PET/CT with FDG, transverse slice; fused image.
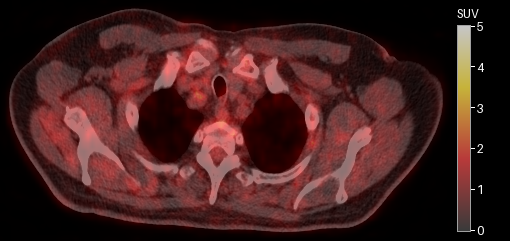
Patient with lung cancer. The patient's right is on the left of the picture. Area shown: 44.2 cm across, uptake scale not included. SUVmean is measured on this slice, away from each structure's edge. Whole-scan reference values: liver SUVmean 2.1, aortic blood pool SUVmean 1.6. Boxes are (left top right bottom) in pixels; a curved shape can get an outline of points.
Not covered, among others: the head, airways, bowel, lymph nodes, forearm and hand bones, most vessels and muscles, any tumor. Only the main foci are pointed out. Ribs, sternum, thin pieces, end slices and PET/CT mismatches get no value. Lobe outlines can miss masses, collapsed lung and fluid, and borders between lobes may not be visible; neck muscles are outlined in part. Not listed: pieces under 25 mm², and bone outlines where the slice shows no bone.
The slice passes through the thoracic inlet.
Anatomy and uptake:
Left upper lobe: (245 95 304 170); SUVmean 0.5, well below the liver
Right upper lobe: (141 89 198 159); SUVmean 0.4, well below the liver
Left thyroid lobe: (223 72 242 99); SUVmean 1.0, below the liver
Right thyroid lobe: (203 68 219 92)
Left deep back muscles: (221 175 249 204); SUVmean 0.8
Right deep back muscles: (178 169 209 197); SUVmean 0.7
Left clavicle: (233 54 261 77); SUVmean 1.5
Right clavicle: (184 49 209 72); SUVmean 1.3
Left scapula: outline 362,126 370,129 371,138 355,155 354,166 345,181 345,200 339,202 336,199 339,184 333,177 307,191 299,199 298,207 293,209 295,198 308,183 330,173 340,164 351,136; SUVmean 0.7
Right scapula: outline 74,106 86,112 108,149 124,162 130,175 142,182 140,186 126,180 122,170 113,164 113,159 100,152 89,155 89,183 82,180 77,157 80,139 64,121 66,107; SUVmean 1.0
Sternum: (199 41 211 49) and (232 50 238 55)
Vertebrae (parts of three levels): (206 121 235 133) and (198 137 237 204) and (181 168 193 176) and (236 172 252 185); SUVmean 1.1
Right ribs: (154 52 177 90) and (127 105 138 128) and (193 131 202 142) and (137 157 177 171)
Left ribs: (265 60 287 94) and (305 105 318 130) and (236 134 243 144) and outline 307,157 309,159 304,167 286,181 258,182 253,178 254,171 264,174 290,171